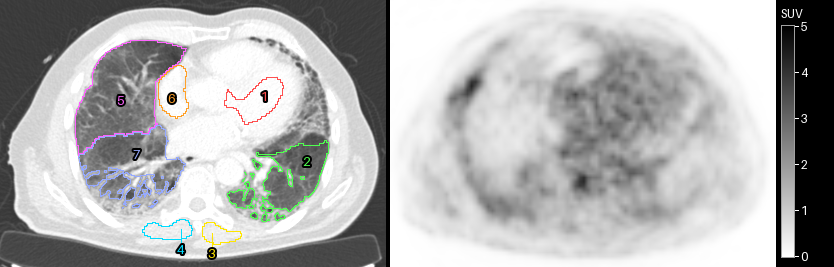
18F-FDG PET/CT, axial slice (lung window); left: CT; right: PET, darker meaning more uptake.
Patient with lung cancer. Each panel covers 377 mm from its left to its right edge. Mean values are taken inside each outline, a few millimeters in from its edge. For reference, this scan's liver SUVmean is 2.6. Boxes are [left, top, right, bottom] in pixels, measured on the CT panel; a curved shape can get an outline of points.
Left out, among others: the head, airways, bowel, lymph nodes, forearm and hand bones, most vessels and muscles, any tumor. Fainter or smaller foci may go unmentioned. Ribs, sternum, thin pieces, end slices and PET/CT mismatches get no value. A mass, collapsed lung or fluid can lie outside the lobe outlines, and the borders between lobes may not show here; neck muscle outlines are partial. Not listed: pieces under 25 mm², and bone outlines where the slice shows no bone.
Thoracic level.
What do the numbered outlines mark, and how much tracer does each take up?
1: left ventricle, SUVmean about 2.2, below the liver
2: left lower lobe, SUVmean about 1.0, well below the liver
3: left deep back muscles, SUVmean about 1.0
4: right deep back muscles, SUVmean about 1.2
5: right middle lobe, SUVmean about 0.8, well below the liver
6: right atrium, SUVmean about 2.0, below the liver
7: right lower lobe, SUVmean about 1.1, below the liver
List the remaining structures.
Left upper lobe: outline 267,39 282,43 317,74 326,105 328,141 324,139 318,144 298,142 275,153 255,151 256,146 284,131 293,112 296,122 301,121 298,116 302,109 307,109 303,103 305,92 309,91 307,87 303,89 303,77 292,57 279,50 278,45 267,44
Myocardium: [229, 62, 300, 136]; SUVmean about 2.0, below the liver
Left atrium: [176, 108, 245, 155]; SUVmean about 2.5, similar to the liver
Right ventricle: [199, 43, 272, 82]; SUVmean about 2.1, below the liver
Aorta: [186, 79, 221, 107] and [215, 157, 241, 185]; SUVmean about 2.4, similar to the liver
Left scapula: [323, 179, 350, 207]
Right scapula: outline 45,175 63,193 70,204 80,212 79,215 51,194 45,181
Sternum: [189, 27, 230, 41]
Vertebrae (parts of two levels): outline 193,168 209,172 214,183 212,207 232,220 231,227 224,227 211,216 196,219 182,215 169,224 162,224 164,214 181,207 182,179 and [193, 222, 200, 232]; SUVmean about 2.6
Right ribs: [95, 36, 120, 58] and [72, 74, 81, 91] and [65, 106, 72, 128] and [70, 143, 77, 178] and [85, 200, 121, 225]
Left ribs: [287, 40, 305, 58] and [327, 91, 335, 110] and [332, 122, 338, 142] and [323, 160, 331, 187] and [215, 196, 222, 207] and [269, 211, 303, 232]
Focal uptake in the chest, right of the midline, next to the right middle lobe and a right rib, at [77, 80, 86, 94]: peak SUV 4.2 in this picture.